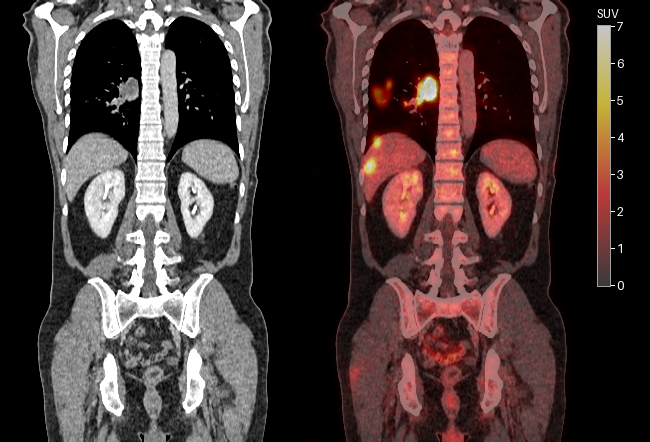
18F-FDG PET/CT, coronal view; CT on the left, PET fused with CT on the right.
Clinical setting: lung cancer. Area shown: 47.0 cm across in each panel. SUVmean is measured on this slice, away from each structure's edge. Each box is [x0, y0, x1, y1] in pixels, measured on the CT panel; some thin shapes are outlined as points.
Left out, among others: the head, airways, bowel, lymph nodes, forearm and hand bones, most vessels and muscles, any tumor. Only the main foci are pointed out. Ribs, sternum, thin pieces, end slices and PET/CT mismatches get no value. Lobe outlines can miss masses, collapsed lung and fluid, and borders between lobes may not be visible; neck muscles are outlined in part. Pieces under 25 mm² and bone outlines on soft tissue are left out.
The plane lies in the back part of the trunk.
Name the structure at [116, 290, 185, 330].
Sacrum, SUVmean about 1.8.
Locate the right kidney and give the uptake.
At [83, 169, 124, 237]; SUVmean about 2.5, above the liver.
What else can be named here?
Right ilium: [88, 277, 119, 336]; SUVmean about 1.6
Left lower lobe: [168, 60, 237, 160]; SUVmean about 0.4, well below the liver
Left kidney: [177, 172, 213, 237]; SUVmean about 2.4, above the liver
Right hip bone: [99, 354, 123, 415]; SUVmean about 1.4
Right lower lobe: outline 136,66 138,66 138,72 131,72 130,70 123,74 117,72 113,95 105,96 102,100 99,93 97,95 94,93 96,82 92,76 86,79 84,85 75,83 71,88 71,96 79,109 87,109 92,99 95,99 102,103 103,109 109,110 108,113 111,114 114,120 116,116 120,116 122,127 125,124 127,127 130,121 124,110 135,112 138,122 135,160 130,152 117,139 111,136 108,130 102,130 101,128 93,128 91,130 92,127 90,126 86,130 74,130 68,139 70,124 72,123 70,117 72,106 70,96 71,81 93,73 108,71 109,69; SUVmean about 0.5, well below the liver
Left gluteus maximus: [219, 328, 254, 441]; SUVmean about 0.6
Vertebrae (parts of 17 levels): [144, 0, 152, 8] and [165, 6, 169, 10] and [128, 7, 130, 10] and [139, 11, 160, 20] and [135, 21, 144, 29] and [152, 21, 162, 29] and [140, 36, 160, 50] and [141, 51, 159, 65] and [141, 66, 157, 80] and [142, 79, 157, 93] and [141, 94, 159, 108] and [140, 109, 160, 123] and [139, 125, 162, 139] and [138, 142, 164, 158] and [136, 163, 164, 181] and [136, 184, 164, 201] and [136, 206, 163, 218] and [126, 230, 143, 244] and [154, 230, 169, 244] and outline 158,247 162,249 165,257 179,257 179,259 172,263 161,263 160,271 156,274 153,260 158,254 and [127, 249, 144, 276] and [156, 268, 178, 287] and [123, 270, 141, 289]; SUVmean about 2.4
Left gluteus medius: [200, 281, 231, 347]; SUVmean about 0.6
Right psoas: [120, 193, 134, 233]; SUVmean about 0.7
Left hip bone: [182, 348, 204, 413]; SUVmean about 1.4
Left deep back muscles: [153, 0, 172, 12]; SUVmean about 0.9
Left ribs: [186, 9, 197, 14] and [164, 19, 172, 23] and [211, 24, 221, 35] and [160, 34, 163, 42] and [224, 41, 231, 51] and [230, 60, 236, 70] and [233, 75, 237, 85] and [235, 92, 239, 104] and [237, 116, 239, 130] and [238, 144, 242, 160] and [240, 184, 243, 194] and [235, 212, 237, 222]
Spleen: [181, 140, 237, 183]; SUVmean about 1.7, similar to the liver
Left upper lobe: [165, 17, 231, 78]; SUVmean about 0.4, well below the liver
Right scapula: outline 46,2 52,4 49,11 50,18 58,24 66,24 67,26 66,31 58,37 56,45 55,93 60,105 60,113 57,111 54,91 56,37 50,22 45,18 38,18 35,14 36,7; SUVmean about 0.6
Right ribs: [95, 11, 111, 20] and [124, 21, 133, 27] and [76, 32, 84, 42] and [136, 34, 140, 42] and [68, 49, 75, 59] and [65, 66, 70, 76] and [64, 81, 69, 89] and [65, 94, 69, 106] and [65, 114, 68, 126] and [64, 137, 66, 151] and [62, 170, 64, 183] and [62, 204, 66, 214]
Right gluteus medius: [73, 283, 101, 342]; SUVmean about 0.7
Right deep back muscles: [125, 0, 143, 16]; SUVmean about 0.9
Right clavicle: [58, 0, 74, 3]
Aorta: [161, 51, 177, 138]; SUVmean about 1.6, below the liver
Liver: [65, 135, 127, 199] and [67, 146, 73, 158]; SUVmean about 2.0
Left scapula: outline 244,0 251,0 258,8 256,12 252,12 245,19 241,32 248,84 247,108 242,111 241,105 246,95 246,71 241,39 230,22 241,18 244,12; SUVmean about 0.6
Right gluteus maximus: [53, 322, 89, 441]; SUVmean about 0.8
Left psoas: [166, 200, 178, 235]; SUVmean about 0.6
Left ilium: [181, 273, 211, 336]; SUVmean about 1.6
Right upper lobe: [71, 21, 138, 80]; SUVmean about 0.4, well below the liver
On PET there is increased uptake at [103, 214, 105, 216] and [115, 176, 117, 179], in or next to the right kidney (brightest of these: peak SUV 4.2 in this picture).
A focus of increased uptake lies in the chest, right of the midline, next to the right lower lobe and the spine, at [117, 75, 141, 106]; peak over SUV 7, where the scale ends. There is a focus of increased uptake in the right lung field, in or next to the right lower lobe (peak SUV 4.5 in this picture), at [88, 81, 93, 89]. There is a focus of increased uptake in the right lung field, in or next to the right lower lobe (peak SUV 4.0 in this picture), at [75, 88, 87, 104]. There is a focus of increased uptake in the chest, right of the midline, next to the right lower lobe (peak SUV 3.5 in this picture), at [106, 101, 110, 106].
There is increased uptake at [65, 157, 77, 173] and [75, 137, 82, 147] (brightest of these: peak over SUV 7, where the scale ends).